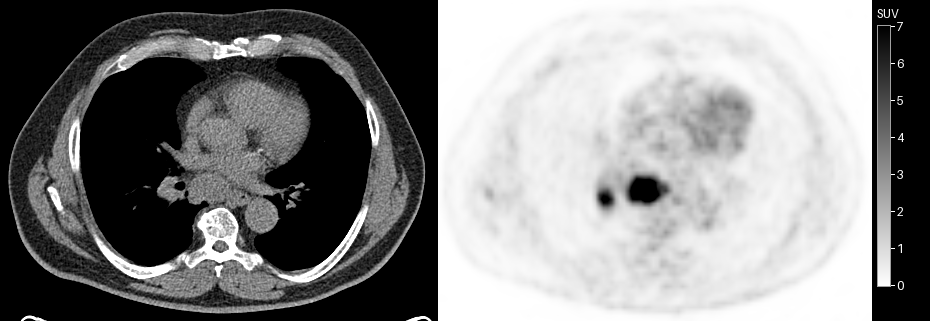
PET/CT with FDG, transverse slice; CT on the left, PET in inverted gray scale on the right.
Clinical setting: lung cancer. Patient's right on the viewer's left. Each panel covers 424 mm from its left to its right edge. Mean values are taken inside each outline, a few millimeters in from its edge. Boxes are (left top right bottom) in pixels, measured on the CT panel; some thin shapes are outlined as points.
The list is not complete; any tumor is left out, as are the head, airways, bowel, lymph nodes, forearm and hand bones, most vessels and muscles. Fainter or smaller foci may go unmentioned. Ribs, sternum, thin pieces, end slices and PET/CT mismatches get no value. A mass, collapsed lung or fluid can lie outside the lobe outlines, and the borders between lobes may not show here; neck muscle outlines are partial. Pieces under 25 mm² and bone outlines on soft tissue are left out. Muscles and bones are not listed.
Chest.
The left lower lobe is at (255 143 369 270), SUVmean 0.5. Right lower lobe (83 157 200 265): SUVmean 0.5. Right middle lobe (79 59 203 175): SUVmean 0.5. The left upper lobe is at (272 57 369 178), SUVmean 0.4. The myocardium is at (253 97 311 159), SUVmean 2.6. Left atrium (203 149 263 182): SUVmean 1.3. Right atrium, (184 99 208 136), SUVmean 1.6. Left ventricle at (278 116 295 141). The right ventricle is at (216 79 285 125), SUVmean 1.6. Aorta, (200 116 243 147) and (244 197 279 233), SUVmean 1.6.
Focal uptake in the chest, near the midline, next to the right lower lobe, at (187 176 230 206): peak above SUV 7, the top of the scale. Focal uptake in the right lung field, in or next to the right lower lobe, at (159 187 176 209): peak above SUV 7, the top of the scale.